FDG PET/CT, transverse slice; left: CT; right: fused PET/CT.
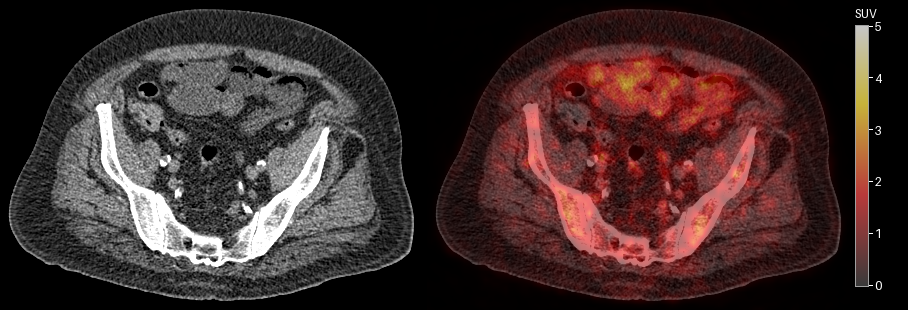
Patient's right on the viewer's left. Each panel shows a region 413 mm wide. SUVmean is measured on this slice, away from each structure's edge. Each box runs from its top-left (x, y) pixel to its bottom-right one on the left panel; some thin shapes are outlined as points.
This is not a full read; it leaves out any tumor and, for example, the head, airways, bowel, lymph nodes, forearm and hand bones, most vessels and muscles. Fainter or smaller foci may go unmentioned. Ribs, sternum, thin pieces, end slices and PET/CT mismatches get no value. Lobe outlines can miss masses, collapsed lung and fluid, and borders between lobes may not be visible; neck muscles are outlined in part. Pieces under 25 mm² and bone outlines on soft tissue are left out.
Pelvic level.
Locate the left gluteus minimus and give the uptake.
Outline (330, 141) (343, 144) (342, 170) (325, 195) (303, 206) (303, 199) (323, 177); SUVmean 0.9.
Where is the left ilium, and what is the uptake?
Outline (326, 127) (325, 158) (316, 186) (297, 202) (279, 237) (263, 254) (253, 257) (252, 241) (261, 208) (300, 174); SUVmean 1.6.
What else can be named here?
Left iliac artery: (257, 159) to (265, 170)
Right iliac vein: (169, 161) to (179, 172)
Left iliac vein: (246, 165) to (259, 180)
Right gluteus minimus: outline (89, 121) (95, 122) (100, 161) (119, 188) (117, 192) (98, 180) (87, 163) (81, 133); SUVmean 0.9
Right gluteus medius: (53, 133) to (131, 226); SUVmean 0.7
Sacrum: outline (160, 198) (175, 221) (193, 235) (219, 239) (224, 250) (235, 247) (241, 230) (257, 213) (249, 244) (252, 257) (243, 261) (226, 260) (213, 266) (203, 265) (203, 261) (193, 263) (185, 255) (164, 252) (166, 233) (158, 214); SUVmean 1.5
Right gluteus maximus: (67, 219) to (160, 267); SUVmean 0.6
Right iliopsoas: (113, 124) to (159, 184); SUVmean 0.8
Left deep back muscles: (226, 265) to (237, 274)
Right iliac artery: (160, 155) to (169, 164)
Right ilium: outline (100, 104) (109, 104) (111, 110) (112, 137) (120, 166) (132, 181) (156, 195) (157, 217) (163, 232) (160, 251) (147, 246) (141, 238) (126, 190) (110, 177) (101, 160) (103, 142) (100, 116) (96, 110); SUVmean 1.8
Left iliopsoas: (266, 122) to (323, 187); SUVmean 1.0
Left gluteus maximus: (258, 233) to (363, 274); SUVmean 0.6
Left gluteus medius: (295, 158) to (371, 232); SUVmean 0.8